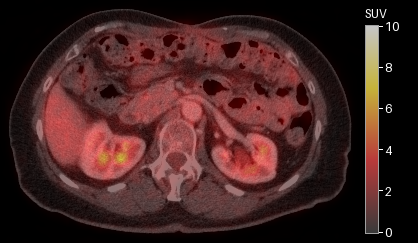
18F-FDG PET/CT, axial slice; PET fused with CT.
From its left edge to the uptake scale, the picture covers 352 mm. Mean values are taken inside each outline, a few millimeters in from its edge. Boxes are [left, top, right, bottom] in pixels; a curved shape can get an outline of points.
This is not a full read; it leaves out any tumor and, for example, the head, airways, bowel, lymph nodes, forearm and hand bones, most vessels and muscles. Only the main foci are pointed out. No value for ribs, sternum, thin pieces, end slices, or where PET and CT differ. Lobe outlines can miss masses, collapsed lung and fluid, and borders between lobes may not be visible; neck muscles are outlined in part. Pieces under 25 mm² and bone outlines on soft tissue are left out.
Abdomen.
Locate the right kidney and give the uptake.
At [82, 124, 146, 179]; SUVmean 3.7, above the liver.
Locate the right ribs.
At [65, 46, 78, 60] and [43, 78, 52, 91] and [37, 121, 41, 140] and [60, 175, 78, 188] and [108, 184, 124, 190].
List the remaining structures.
Right psoas: [150, 147, 153, 154]
Left kidney: [211, 134, 276, 183]; SUVmean 3.2, similar to the liver
Left deep back muscles: [182, 178, 252, 216]; SUVmean 1.0
Liver: [45, 83, 89, 166]; SUVmean 2.8
Pancreas: [133, 86, 176, 111]; SUVmean 2.3, below the liver
Left ribs: [288, 54, 298, 65] and [308, 81, 315, 93] and [316, 121, 319, 140] and [279, 175, 296, 190] and [225, 186, 242, 194]
Inferior vena cava: [142, 106, 167, 123]
Aorta: [182, 101, 201, 120]; SUVmean 2.7, similar to the liver
Vertebrae (parts of two levels): [150, 120, 199, 180] and outline 162,172 167,177 171,174 182,175 183,177 190,175 179,183 179,200 168,199 171,184 166,176 159,177; SUVmean 2.0
Right deep back muscles: [102, 178, 166, 211]; SUVmean 0.8
On PET there is increased uptake at [261, 147, 266, 153], in or next to the left kidney (peak SUV 4.9 in this picture). On PET there is increased uptake at [98, 151, 109, 164] and [114, 142, 127, 163], in or next to the right kidney (highest among them: peak SUV 6.9 in this picture).